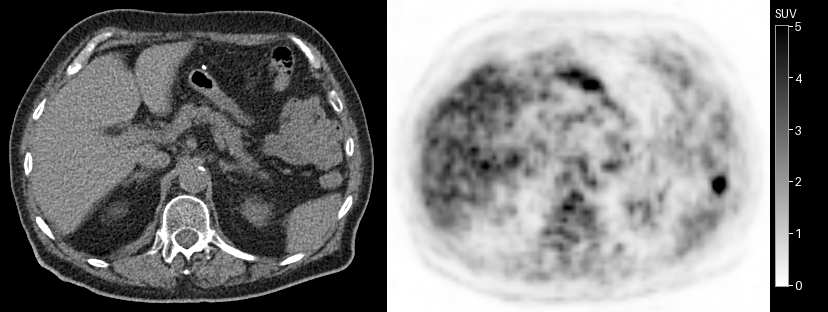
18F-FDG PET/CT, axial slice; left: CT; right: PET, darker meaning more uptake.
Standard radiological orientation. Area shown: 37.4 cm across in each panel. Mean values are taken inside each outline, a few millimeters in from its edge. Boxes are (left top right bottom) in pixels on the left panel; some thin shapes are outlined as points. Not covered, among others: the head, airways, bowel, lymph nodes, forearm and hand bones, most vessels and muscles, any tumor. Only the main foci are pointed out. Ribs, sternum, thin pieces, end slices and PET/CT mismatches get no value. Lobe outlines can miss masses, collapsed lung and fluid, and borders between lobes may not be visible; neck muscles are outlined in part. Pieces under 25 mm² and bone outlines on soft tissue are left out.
The slice passes through the abdomen.
Anatomy and uptake:
Left adrenal gland: (218 160 237 171)
Right adrenal gland: (124 169 151 184)
Left kidney: (241 197 271 225)
Right kidney: (107 202 125 218)
Liver: (32 42 191 231); SUVmean 3.0
Pancreas: outline 190,103 220,112 239,129 243,151 254,163 251,170 230,153 226,140 209,122 192,119 189,127 183,130 172,127 178,109; SUVmean 2.0
Spleen: (287 194 340 253); SUVmean 2.1
Stomach: (189 69 216 94)
Aorta: (178 163 209 191); SUVmean 2.4
Inferior vena cava: (138 149 169 167); SUVmean 1.8
Portal and splenic vein: (121 126 182 142) and (212 128 225 150); SUVmean 1.7
Left deep back muscles: (194 252 260 284); SUVmean 1.4
Right deep back muscles: (118 257 180 284); SUVmean 1.5
Vertebra: (161 195 209 261); SUVmean 3.1
Right ribs: (33 99 45 118) and (24 152 31 173) and (37 217 52 238) and (150 237 161 252) and (87 259 106 267)
Left ribs: (331 91 342 110) and (346 139 353 153) and (340 195 351 216) and (212 236 256 259) and (281 254 303 264)
Further areas of uptake in the abdomen or pelvis: (326 177 337 192); peak above SUV 5, the top of the scale.